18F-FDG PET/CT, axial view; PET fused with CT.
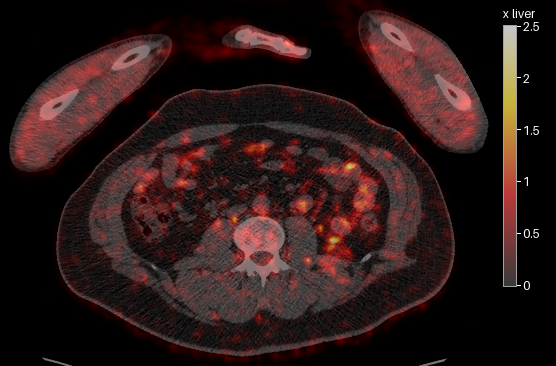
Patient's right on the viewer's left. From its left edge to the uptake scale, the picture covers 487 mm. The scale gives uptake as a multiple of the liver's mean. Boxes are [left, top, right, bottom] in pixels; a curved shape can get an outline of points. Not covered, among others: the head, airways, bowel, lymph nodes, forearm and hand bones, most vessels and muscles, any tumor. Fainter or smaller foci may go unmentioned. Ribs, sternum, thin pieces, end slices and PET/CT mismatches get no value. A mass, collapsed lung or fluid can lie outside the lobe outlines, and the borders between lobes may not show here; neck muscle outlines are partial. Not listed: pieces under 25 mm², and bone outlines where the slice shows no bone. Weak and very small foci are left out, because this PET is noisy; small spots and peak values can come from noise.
Abdomen.
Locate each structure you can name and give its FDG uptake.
Left kidney at [327, 238, 341, 252]. Aorta [251, 196, 269, 214]: mean uptake 0.5 times the liver's. Inferior vena cava at [227, 205, 244, 217]. Left deep back muscles [269, 268, 345, 316]: mean uptake 0.1 times the liver's. Right deep back muscles [180, 277, 259, 319]: mean uptake 0.1 times the liver's. Left psoas, [286, 217, 316, 261], mean uptake 0.1 times the liver's. The right psoas is at [200, 222, 232, 267], mean uptake 0.2 times the liver's. Vertebra, [232, 217, 291, 282], mean uptake 0.5 times the liver's. Left rib at [361, 254, 369, 261].